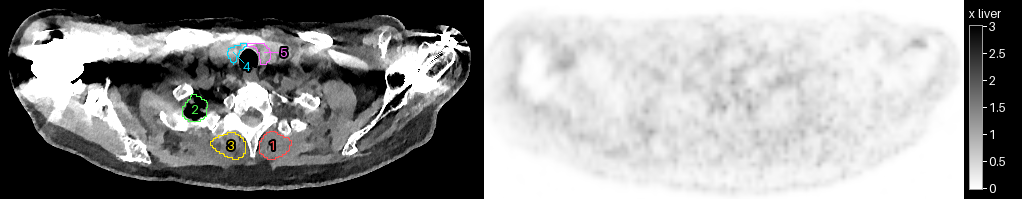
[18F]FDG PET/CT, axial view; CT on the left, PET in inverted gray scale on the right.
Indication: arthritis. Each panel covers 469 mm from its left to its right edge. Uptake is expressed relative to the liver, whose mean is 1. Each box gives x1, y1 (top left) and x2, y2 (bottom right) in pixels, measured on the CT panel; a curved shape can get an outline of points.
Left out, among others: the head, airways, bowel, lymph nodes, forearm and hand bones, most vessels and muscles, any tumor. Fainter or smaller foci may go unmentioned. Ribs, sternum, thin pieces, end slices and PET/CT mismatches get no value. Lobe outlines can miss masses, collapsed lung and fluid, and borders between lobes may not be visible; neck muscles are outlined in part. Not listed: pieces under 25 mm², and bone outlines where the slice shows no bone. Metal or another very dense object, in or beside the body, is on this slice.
Lower neck and top of the chest.
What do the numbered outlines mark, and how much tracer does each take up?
1: left deep back muscles, mean uptake 0.5 times the liver's
2: right upper lobe
3: right deep back muscles, mean uptake 0.3 times the liver's
4: right thyroid lobe
5: left thyroid lobe
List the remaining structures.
Left clavicle: x1=296 y1=31 x2=332 y2=46
Right clavicle: x1=165 y1=28 x2=230 y2=47; mean uptake 0.3 times the liver's
Left humerus: x1=405 y1=31 x2=456 y2=90; mean uptake 0.1 times the liver's
Right humerus: x1=32 y1=30 x2=86 y2=89; mean uptake 0.2 times the liver's
Left scapula: outline 400,54 410,56 404,75 416,82 421,80 427,90 413,93 399,109 380,119 359,137 355,153 346,155 345,148 351,136 369,126 388,107 389,88 396,88 400,80 386,79 383,56 389,62 399,63 and x1=379 y1=33 x2=388 y2=44; mean uptake 0.2 times the liver's
Right scapula: outline 76,82 103,88 112,102 112,113 121,128 126,129 126,135 143,143 147,161 128,159 118,128 85,112 82,107 85,97 76,93 73,84; mean uptake 0.3 times the liver's
Vertebrae (parts of three levels): x1=253 y1=85 x2=259 y2=89 and x1=234 y1=90 x2=270 y2=113 and x1=213 y1=114 x2=239 y2=136 and outline 271,117 275,121 259,136 253,150 245,137 233,128 233,123 239,122 245,128 255,129 264,119 and x1=276 y1=122 x2=290 y2=136; mean uptake 0.6 times the liver's
Right ribs: x1=173 y1=84 x2=192 y2=99 and x1=224 y1=95 x2=233 y2=105 and x1=159 y1=112 x2=189 y2=130 and x1=195 y1=115 x2=221 y2=128
Left ribs: x1=270 y1=93 x2=318 y2=109 and x1=288 y1=119 x2=309 y2=130